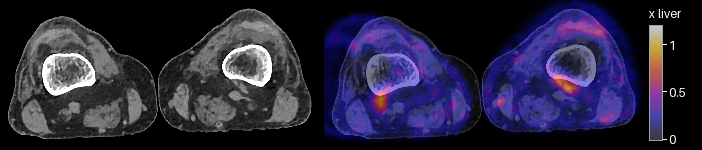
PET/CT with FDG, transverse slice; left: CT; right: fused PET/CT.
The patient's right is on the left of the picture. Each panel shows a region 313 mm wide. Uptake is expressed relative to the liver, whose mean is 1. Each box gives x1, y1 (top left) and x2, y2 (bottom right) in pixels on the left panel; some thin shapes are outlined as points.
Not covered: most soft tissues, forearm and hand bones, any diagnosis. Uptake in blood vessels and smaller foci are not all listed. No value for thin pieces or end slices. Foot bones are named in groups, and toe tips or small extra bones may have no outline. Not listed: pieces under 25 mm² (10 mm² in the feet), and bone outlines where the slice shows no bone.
Thighs.
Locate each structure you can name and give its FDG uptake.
[{"structure": "left femur", "location": "x1=222 y1=44 x2=271 y2=86", "uptake": "mean uptake 0.1 times the liver's"}, {"structure": "right femur", "location": "x1=41 y1=53 x2=95 y2=95", "uptake": "mean uptake 0.2 times the liver's"}]
Focal uptake in the right thigh, next to the right femur, at x1=54 y1=95 x2=59 y2=105: peak uptake 0.9 times the liver's mean. Blood vessels and other physiologic uptake can look like this, as can disease.